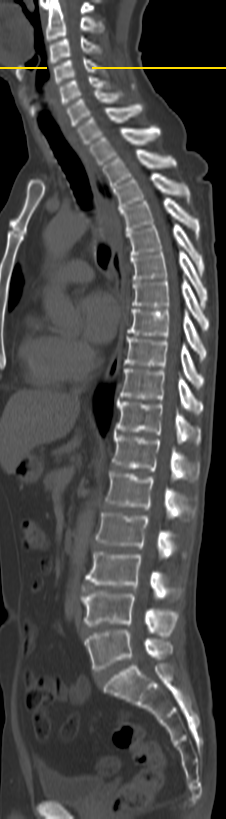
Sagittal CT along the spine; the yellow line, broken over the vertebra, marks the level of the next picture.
The line crosses the C4 vertebral body.
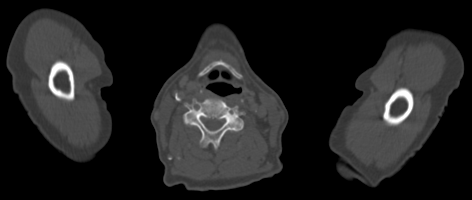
CT, axial slice, bone window.
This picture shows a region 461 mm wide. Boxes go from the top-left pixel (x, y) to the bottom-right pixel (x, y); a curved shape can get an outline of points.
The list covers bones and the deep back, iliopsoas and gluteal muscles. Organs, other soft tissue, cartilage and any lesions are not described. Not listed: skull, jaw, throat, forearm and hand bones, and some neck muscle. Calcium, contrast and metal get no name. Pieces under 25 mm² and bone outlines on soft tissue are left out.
C4: (184, 99) to (243, 148). The left humerus is at (383, 87) to (413, 126). Right humerus at (48, 60) to (74, 101).